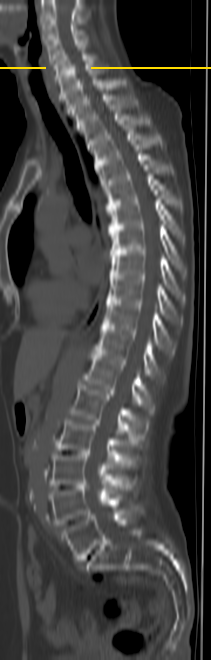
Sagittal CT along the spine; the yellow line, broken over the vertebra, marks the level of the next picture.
The line crosses the C5 vertebral body.
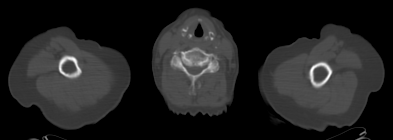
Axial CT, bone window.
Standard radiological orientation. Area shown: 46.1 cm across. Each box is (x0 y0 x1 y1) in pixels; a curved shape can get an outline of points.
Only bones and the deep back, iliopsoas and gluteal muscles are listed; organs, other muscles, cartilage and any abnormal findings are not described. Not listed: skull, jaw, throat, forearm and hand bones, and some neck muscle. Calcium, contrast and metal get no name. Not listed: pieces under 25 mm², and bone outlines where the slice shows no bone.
On this slice:
- C5 vertebra: (170 48 218 68) and (200 66 218 73)
- Part of C6: (175 59 196 94) and (209 61 217 66)
- Left humerus: (309 60 332 87)
- Right humerus: (58 54 80 78)